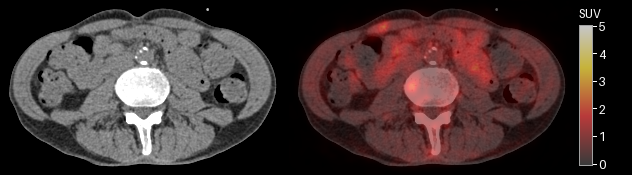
18F-FDG PET/CT, axial view; left: CT; right: fused PET/CT.
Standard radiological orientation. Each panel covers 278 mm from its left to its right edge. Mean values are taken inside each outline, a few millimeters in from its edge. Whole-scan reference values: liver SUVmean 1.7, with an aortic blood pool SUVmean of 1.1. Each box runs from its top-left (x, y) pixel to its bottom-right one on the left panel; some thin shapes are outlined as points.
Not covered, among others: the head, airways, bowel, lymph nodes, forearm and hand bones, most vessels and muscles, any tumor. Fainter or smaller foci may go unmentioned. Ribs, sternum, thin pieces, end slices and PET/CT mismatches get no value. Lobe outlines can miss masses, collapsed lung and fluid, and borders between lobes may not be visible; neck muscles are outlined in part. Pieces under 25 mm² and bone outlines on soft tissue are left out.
The slice passes through the abdomen.
[{"structure": "aorta", "location": "(135, 48) to (152, 63)"}, {"structure": "left paraspinal muscles", "location": "(153, 119) to (211, 161)", "uptake": "mean SUV 0.5"}, {"structure": "right paraspinal muscles", "location": "(78, 124) to (138, 160)", "uptake": "mean SUV 0.6"}, {"structure": "left psoas muscle", "location": "(172, 78) to (201, 109)", "uptake": "mean SUV 0.6"}, {"structure": "right psoas muscle", "location": "(84, 79) to (114, 112)", "uptake": "mean SUV 0.6"}, {"structure": "vertebra", "location": "(116, 69) to (169, 106) and (127, 113) to (159, 154)", "uptake": "mean SUV 1.1"}]